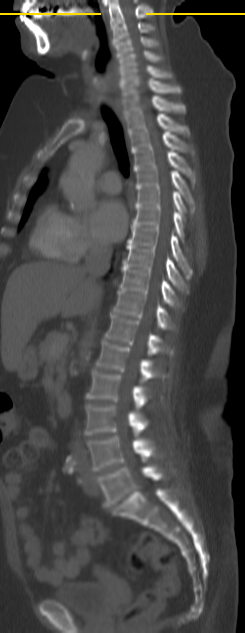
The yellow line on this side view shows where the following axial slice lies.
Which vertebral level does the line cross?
The line runs through the body of C2.
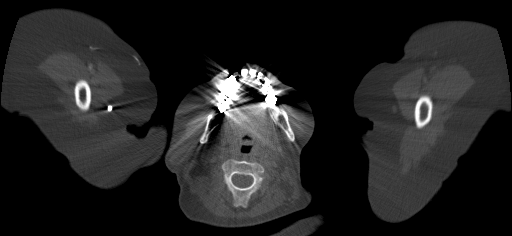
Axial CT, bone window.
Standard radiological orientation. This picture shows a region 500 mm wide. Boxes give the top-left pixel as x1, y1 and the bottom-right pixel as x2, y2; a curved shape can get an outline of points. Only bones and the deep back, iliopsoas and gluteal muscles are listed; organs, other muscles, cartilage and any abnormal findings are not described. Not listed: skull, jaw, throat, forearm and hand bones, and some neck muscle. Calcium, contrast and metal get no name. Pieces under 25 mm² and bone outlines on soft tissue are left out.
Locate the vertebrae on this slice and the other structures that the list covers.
On this slice:
- C2 vertebra: x1=221 y1=159 x2=263 y2=206
- Left humerus: x1=414 y1=94 x2=432 y2=128
- Right humerus: x1=74 y1=79 x2=91 y2=111